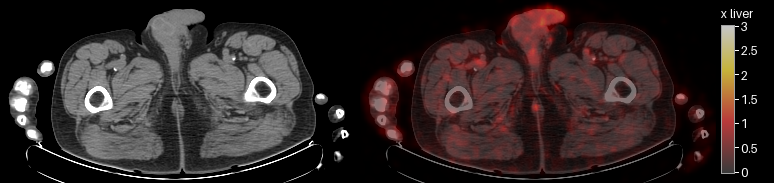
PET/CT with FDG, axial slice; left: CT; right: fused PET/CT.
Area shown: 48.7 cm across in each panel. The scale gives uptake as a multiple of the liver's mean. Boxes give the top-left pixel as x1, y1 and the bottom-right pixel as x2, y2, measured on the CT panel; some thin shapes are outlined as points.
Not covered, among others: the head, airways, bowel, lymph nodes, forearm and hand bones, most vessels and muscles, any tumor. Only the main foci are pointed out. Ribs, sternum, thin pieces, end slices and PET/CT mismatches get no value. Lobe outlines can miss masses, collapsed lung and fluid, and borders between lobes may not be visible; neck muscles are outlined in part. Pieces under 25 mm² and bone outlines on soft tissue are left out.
Upper thighs.
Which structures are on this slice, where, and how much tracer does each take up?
Left gluteus maximus, x1=203 y1=112 x2=291 y2=156, mean uptake 0.2 times the liver's. Right gluteus maximus, x1=79 y1=125 x2=160 y2=157, mean uptake 0.3 times the liver's. Left femur x1=244 y1=76 x2=275 y2=102: mean uptake 0.2 times the liver's. The right femur is at x1=84 y1=86 x2=112 y2=113, mean uptake 0.2 times the liver's.